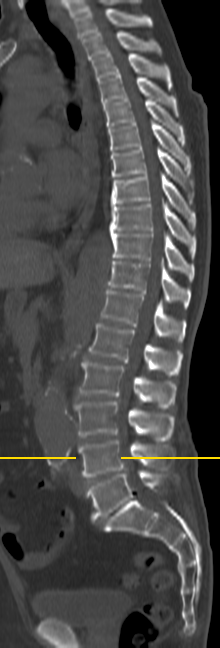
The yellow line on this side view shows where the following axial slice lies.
The line runs through the body of L4.
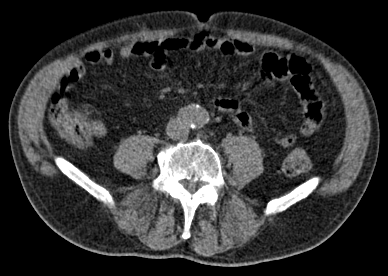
Transverse CT slice, soft-tissue window.
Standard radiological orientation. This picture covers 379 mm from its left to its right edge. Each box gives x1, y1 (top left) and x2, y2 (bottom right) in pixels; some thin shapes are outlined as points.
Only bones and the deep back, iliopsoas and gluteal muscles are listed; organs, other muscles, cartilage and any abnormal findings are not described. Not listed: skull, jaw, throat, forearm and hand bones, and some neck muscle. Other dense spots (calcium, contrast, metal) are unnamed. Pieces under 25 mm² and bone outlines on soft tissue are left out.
Anatomy:
L4 vertebra: x1=154 y1=142 x2=223 y2=238
Part of L5: x1=212 y1=190 x2=217 y2=199
Left ilium: outline 313,177 319,177 319,183 308,195 280,212 264,215 269,202 286,196
Right ilium: outline 57,156 104,188 113,199 113,206 106,206 58,169 54,160
Left deep back muscles: x1=196 y1=203 x2=258 y2=253
Right deep back muscles: x1=116 y1=194 x2=179 y2=245
Left psoas: x1=223 y1=137 x2=261 y2=184
Right psoas: x1=116 y1=135 x2=155 y2=174